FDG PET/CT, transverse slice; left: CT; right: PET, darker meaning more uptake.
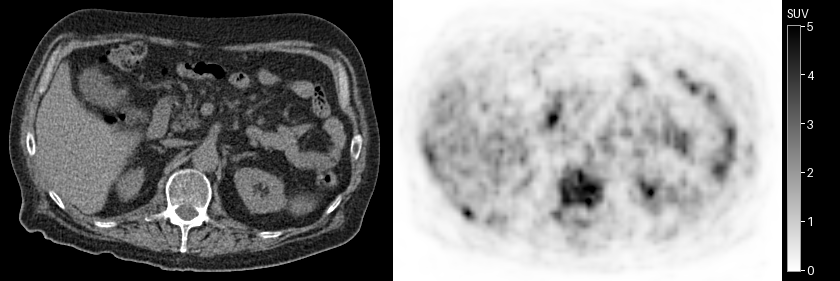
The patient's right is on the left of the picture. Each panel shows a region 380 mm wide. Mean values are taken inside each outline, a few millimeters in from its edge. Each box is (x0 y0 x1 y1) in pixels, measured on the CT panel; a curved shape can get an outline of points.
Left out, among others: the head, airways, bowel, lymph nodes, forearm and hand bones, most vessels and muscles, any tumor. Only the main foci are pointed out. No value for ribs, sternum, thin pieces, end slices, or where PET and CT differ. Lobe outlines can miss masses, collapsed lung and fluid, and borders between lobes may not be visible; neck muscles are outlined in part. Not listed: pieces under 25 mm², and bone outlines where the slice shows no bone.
Abdomen.
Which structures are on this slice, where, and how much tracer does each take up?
Structures:
- Left adrenal gland: (232 152 252 160)
- Right adrenal gland: (153 146 163 152)
- Gallbladder: (79 69 118 106); SUVmean 0.9
- Left kidney: (233 167 286 212); SUVmean 2.0
- Right kidney: (116 167 143 200); SUVmean 1.8
- Liver: (36 63 140 212); SUVmean 1.7
- Pancreas: (172 99 197 129); SUVmean 1.2
- Spleen: (290 198 312 214)
- Aorta: (192 146 217 171); SUVmean 1.6
- Inferior vena cava: (163 138 182 146)
- Left deep back muscles: (190 227 252 255); SUVmean 0.7
- Right deep back muscles: (119 224 179 249); SUVmean 0.7
- Right psoas: (155 195 160 203)
- Vertebra: (147 169 210 251); SUVmean 4.0
- Right ribs: (27 132 34 154) and (49 190 63 208) and (95 221 114 226)
- Left ribs: (350 135 360 157) and (327 196 340 212) and (261 232 280 237)
On PET there is increased uptake at (254 188 260 195), in or next to the left kidney (peak above SUV 5, the top of the scale).
There is also increased uptake at (156 114 164 124) (peak above SUV 5, the top of the scale), outside the named organs.